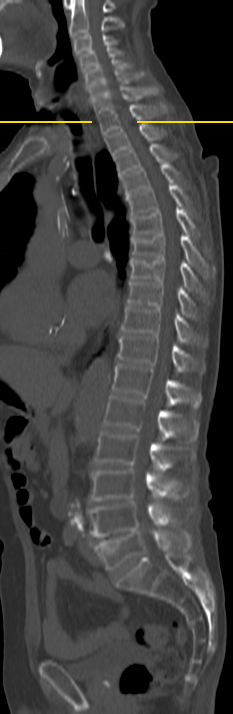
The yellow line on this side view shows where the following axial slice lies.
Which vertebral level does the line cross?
The line runs through the body of T1.
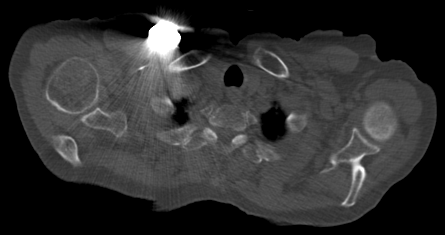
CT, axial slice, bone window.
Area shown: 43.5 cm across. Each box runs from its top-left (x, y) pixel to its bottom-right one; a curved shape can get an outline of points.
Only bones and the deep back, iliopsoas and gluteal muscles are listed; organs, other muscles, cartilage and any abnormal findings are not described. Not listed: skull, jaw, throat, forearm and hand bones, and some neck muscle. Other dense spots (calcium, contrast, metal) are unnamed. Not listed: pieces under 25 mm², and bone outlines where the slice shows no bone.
Structures:
- T1 vertebra: (209, 104) to (245, 131) and (225, 135) to (247, 152) and (208, 136) to (216, 145)
- Part of T2: (183, 127) to (216, 149) and (243, 144) to (261, 161) and (232, 135) to (244, 140)
- Left 1st rib: (286, 113) to (305, 132) and (246, 112) to (255, 123)
- Left 2nd rib: (256, 141) to (279, 160)
- Right 1st rib: (152, 98) to (173, 115)
- Right 2nd rib: (157, 122) to (201, 145)
- Left clavicle: (254, 52) to (288, 77)
- Right clavicle: (171, 46) to (211, 72)
- Left humerus: (361, 102) to (396, 143)
- Right humerus: (45, 57) to (101, 116)
- Left scapula: outline (358, 125) (382, 147) (361, 159) (365, 179) (353, 204) (343, 206) (341, 203) (350, 186) (350, 170) (346, 164) (331, 169) (331, 157) (348, 143) (352, 130)
- Right scapula: (76, 104) to (126, 137) and (52, 135) to (80, 166)
- Left deep back muscles: (226, 153) to (254, 181)
- Right deep back muscles: (183, 147) to (214, 175)